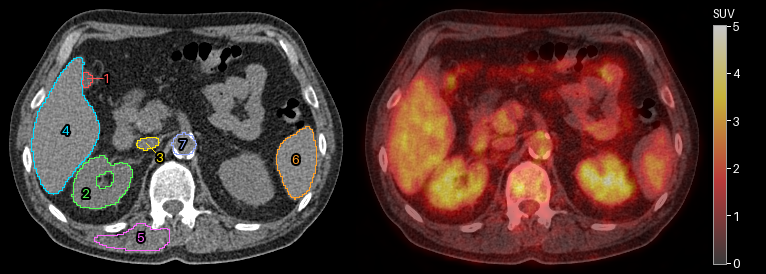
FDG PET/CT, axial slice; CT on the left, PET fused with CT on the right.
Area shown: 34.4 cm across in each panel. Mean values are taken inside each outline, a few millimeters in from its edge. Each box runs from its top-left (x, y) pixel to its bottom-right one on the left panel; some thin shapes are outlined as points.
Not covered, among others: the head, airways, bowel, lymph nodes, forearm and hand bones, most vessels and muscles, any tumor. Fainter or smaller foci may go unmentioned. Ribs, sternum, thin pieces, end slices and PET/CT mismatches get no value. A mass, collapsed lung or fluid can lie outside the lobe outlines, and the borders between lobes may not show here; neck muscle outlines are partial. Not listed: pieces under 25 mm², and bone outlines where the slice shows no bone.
Abdomen.
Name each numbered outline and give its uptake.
1: gallbladder
2: right kidney, SUVmean about 3.1, above the liver
3: inferior vena cava
4: liver, SUVmean about 2.6
5: right deep back muscles, SUVmean about 0.7
6: spleen, SUVmean about 1.9, below the liver
7: aorta, SUVmean about 2.4, similar to the liver
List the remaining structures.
Left kidney: (219, 152) to (273, 204); SUVmean about 3.3, above the liver
Pancreas: (136, 100) to (164, 131); SUVmean about 2.2, below the liver
Stomach: (131, 91) to (141, 99)
Left deep back muscles: (182, 219) to (249, 251); SUVmean about 0.7
Vertebra: (150, 162) to (210, 228); SUVmean about 2.4
Right ribs: (31, 88) to (44, 107) and (23, 146) to (30, 170) and (49, 205) to (65, 221) and (105, 223) to (124, 231)
Left ribs: (305, 86) to (316, 107) and (319, 134) to (326, 153) and (299, 192) to (310, 210) and (236, 223) to (259, 228)
On PET there is increased uptake at (231, 171) to (241, 180) and (247, 175) to (255, 185), in or next to the left kidney (highest among them: peak SUV 4.8 in this picture).